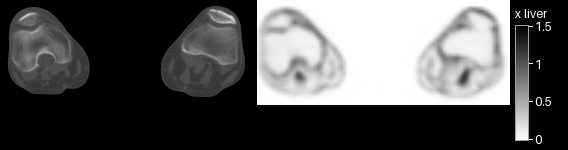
18F-FDG PET/CT, axial slice (bone window); CT on the left, PET in inverted gray scale on the right.
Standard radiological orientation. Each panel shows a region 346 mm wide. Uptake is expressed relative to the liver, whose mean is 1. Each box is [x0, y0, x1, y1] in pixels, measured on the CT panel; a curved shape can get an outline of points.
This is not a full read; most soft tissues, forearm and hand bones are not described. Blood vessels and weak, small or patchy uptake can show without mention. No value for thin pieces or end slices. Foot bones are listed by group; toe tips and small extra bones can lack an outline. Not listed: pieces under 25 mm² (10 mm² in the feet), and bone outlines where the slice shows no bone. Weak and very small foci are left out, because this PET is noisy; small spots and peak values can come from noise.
At or near the knees.
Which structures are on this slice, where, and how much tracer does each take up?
The left femur is at [181, 24, 237, 65], about 0.1 x liver. The right femur is at [12, 24, 70, 72], about 0.2 x liver. The left kneecap is at [208, 9, 235, 24], about 0.2 x liver. The right kneecap is at [18, 12, 38, 25], about 0.2 x liver.